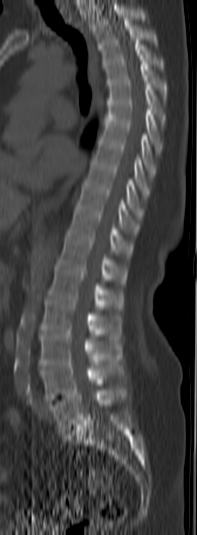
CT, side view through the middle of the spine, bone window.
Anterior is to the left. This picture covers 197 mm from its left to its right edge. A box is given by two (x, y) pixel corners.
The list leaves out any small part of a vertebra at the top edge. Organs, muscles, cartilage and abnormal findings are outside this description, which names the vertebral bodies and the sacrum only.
[{"structure": "C7", "location": "(77, 0)-(94, 14) (cut by the top edge)"}, {"structure": "T1", "location": "(88, 10)-(103, 26)"}, {"structure": "T2", "location": "(95, 28)-(113, 44)"}, {"structure": "T3", "location": "(101, 45)-(121, 64)"}, {"structure": "T4", "location": "(106, 65)-(126, 84)"}, {"structure": "T5", "location": "(109, 85)-(130, 104)"}, {"structure": "T6", "location": "(108, 105)-(130, 124)"}, {"structure": "T7", "location": "(103, 120)-(128, 144)"}, {"structure": "T8", "location": "(95, 145)-(121, 165)"}, {"structure": "T9", "location": "(88, 165)-(114, 189)"}, {"structure": "T10", "location": "(77, 189)-(106, 214)"}, {"structure": "T11", "location": "(70, 210)-(99, 239)"}, {"structure": "T12", "location": "(61, 240)-(89, 269)"}, {"structure": "L1", "location": "(52, 270)-(81, 299)"}, {"structure": "L2", "location": "(42, 300)-(73, 329)"}, {"structure": "L3", "location": "(41, 335)-(70, 364)"}, {"structure": "L4", "location": "(42, 365)-(75, 399)"}, {"structure": "L5", "location": "(53, 395)-(83, 429)"}, {"structure": "sacrum and coccyx", "location": "(66, 415)-(149, 519)"}]